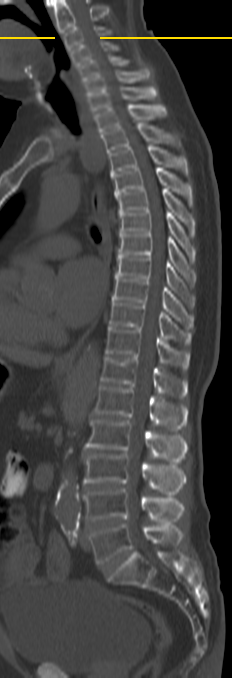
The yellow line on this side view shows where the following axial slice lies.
Level: C3.
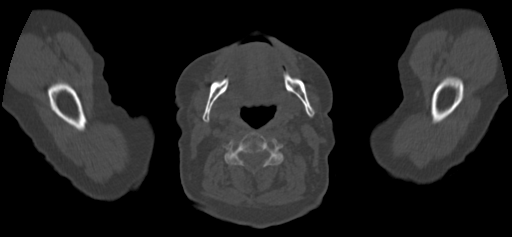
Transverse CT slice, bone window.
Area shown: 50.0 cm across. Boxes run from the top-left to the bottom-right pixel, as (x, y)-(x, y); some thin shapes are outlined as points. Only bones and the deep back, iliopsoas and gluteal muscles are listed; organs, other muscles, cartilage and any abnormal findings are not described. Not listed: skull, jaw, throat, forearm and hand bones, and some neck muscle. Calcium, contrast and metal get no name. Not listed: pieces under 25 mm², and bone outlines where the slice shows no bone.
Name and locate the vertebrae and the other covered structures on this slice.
The C3 vertebra is at (223, 132)-(282, 166). Left humerus: (432, 75)-(464, 122). Right humerus: (47, 80)-(85, 130).